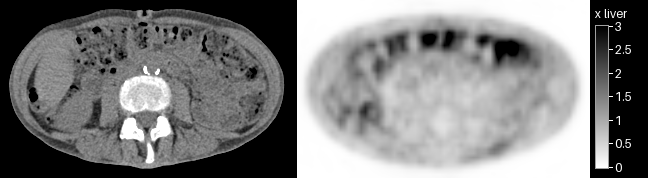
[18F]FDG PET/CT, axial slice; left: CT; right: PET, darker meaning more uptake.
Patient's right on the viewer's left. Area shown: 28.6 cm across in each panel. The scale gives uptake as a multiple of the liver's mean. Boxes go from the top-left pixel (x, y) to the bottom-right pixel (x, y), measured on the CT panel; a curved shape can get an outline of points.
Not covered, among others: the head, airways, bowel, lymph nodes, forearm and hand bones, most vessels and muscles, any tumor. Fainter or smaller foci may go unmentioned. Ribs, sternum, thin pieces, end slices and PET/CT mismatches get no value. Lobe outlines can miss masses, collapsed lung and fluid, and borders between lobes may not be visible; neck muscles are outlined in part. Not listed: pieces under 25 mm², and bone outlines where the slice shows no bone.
The slice passes through the abdomen.
| Structure | Location | Uptake |
|---|---|---|
| right kidney | (62, 98) to (92, 126) | about 1.6 x liver |
| liver | (34, 33) to (73, 107) | mean uptake on this slice 1.3 times the whole liver's mean |
| left paraspinal muscles | (157, 128) to (212, 163) | about 1.0 x liver |
| right paraspinal muscles | (79, 135) to (141, 164) | about 0.8 x liver |
| left psoas muscle | (173, 82) to (189, 114) | about 0.7 x liver |
| right psoas muscle | (100, 85) to (116, 120) | about 0.7 x liver |
| vertebrae (parts of two levels) | (119, 75) to (170, 112) and (157, 113) to (172, 134) and (120, 116) to (135, 138) and (151, 125) to (166, 140) and (128, 127) to (142, 140) and (147, 145) to (153, 161) | - |
On PET there is increased uptake at (63, 104) to (73, 117), in or next to the right kidney (up to 2.6 x liver).
There is also increased uptake at (179, 34) to (233, 65), (144, 29) to (166, 49), (123, 31) to (141, 48) and (88, 34) to (108, 55) (highest among them: peak above the display maximum of 3 x liver), outside the named organs.